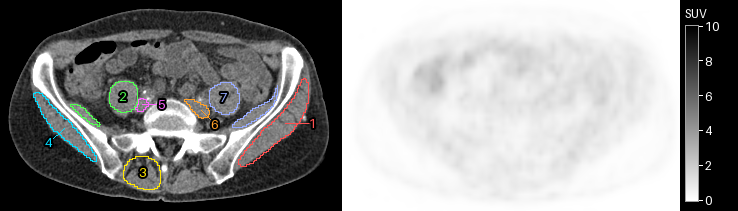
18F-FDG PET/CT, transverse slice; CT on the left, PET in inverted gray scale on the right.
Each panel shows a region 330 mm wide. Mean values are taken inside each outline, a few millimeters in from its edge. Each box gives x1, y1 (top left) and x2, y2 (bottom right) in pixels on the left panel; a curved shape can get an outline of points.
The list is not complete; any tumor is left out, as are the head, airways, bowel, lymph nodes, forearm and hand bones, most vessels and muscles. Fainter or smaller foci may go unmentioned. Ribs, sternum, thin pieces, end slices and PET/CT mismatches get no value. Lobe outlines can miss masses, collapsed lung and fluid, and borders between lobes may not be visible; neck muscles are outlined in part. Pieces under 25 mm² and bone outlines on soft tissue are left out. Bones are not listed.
Pelvic level.
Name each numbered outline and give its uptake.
1: left gluteus medius, SUVmean 0.7
2: right psoas and iliacus, SUVmean 0.8
3: right deep back muscles, SUVmean 0.7
4: right gluteus medius, SUVmean 0.6
5: right iliac vein
6: left iliac vein, SUVmean 1.0
7: left psoas and iliacus, SUVmean 1.1
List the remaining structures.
Left iliac artery: x1=198 y1=96 x2=206 y2=103
Right iliac artery: x1=141 y1=90 x2=153 y2=98
Left deep back muscles: x1=172 y1=162 x2=208 y2=191; SUVmean 0.7